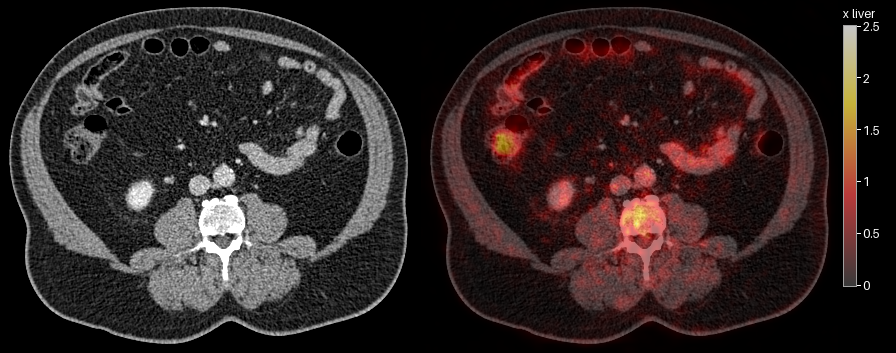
18F-FDG PET/CT, transverse slice; CT on the left, PET fused with CT on the right.
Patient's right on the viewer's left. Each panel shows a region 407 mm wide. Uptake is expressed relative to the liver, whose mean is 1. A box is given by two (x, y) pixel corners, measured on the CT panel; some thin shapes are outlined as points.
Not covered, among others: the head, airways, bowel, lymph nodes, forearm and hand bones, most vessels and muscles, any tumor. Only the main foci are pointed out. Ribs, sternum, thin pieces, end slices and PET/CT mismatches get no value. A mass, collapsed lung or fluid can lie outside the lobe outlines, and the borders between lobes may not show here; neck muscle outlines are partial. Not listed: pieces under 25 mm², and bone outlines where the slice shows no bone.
Abdominal level.
| Structure | Location | Uptake |
|---|---|---|
| right kidney | (126, 181)-(153, 210) | - |
| aorta | (212, 166)-(234, 185) | mean uptake 0.8 times the liver's |
| inferior vena cava | (189, 175)-(210, 194) | mean uptake 0.6 times the liver's |
| left deep back muscles | (231, 252)-(295, 305) | mean uptake 0.3 times the liver's |
| right deep back muscles | (152, 258)-(221, 308) | mean uptake 0.3 times the liver's |
| left psoas | (243, 195)-(284, 239) | mean uptake 0.3 times the liver's |
| right psoas | (155, 200)-(196, 247) | mean uptake 0.4 times the liver's |
| vertebra | (199, 197)-(244, 234) and outline (239, 238) (241, 238) (239, 247) (232, 250) (227, 258) (227, 279) (223, 277) (222, 258) (216, 251) (208, 251) (204, 245) (195, 248) (205, 240) (213, 243) (217, 248) (227, 249) (232, 241) | mean uptake 1.2 times the liver's |